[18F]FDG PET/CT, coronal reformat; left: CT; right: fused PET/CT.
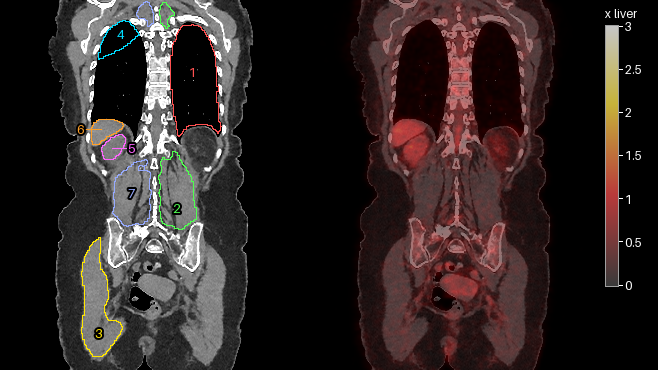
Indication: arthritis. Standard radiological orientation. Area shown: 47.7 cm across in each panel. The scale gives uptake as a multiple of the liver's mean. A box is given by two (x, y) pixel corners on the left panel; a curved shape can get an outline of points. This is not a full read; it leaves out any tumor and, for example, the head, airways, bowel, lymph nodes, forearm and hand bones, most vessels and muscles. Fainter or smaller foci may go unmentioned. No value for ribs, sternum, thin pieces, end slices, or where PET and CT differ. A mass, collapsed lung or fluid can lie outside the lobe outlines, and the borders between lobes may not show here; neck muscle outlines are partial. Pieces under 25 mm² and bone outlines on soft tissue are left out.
The plane lies in the back part of the trunk.
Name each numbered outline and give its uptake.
1: left lower lobe, mean uptake 0.1 times the liver's
2: left deep back muscles, mean uptake 0.2 times the liver's
3: right gluteus maximus, mean uptake 0.2 times the liver's
4: right upper lobe, mean uptake 0.2 times the liver's
5: right kidney
6: liver, mean uptake on this slice 1.0 times the whole liver's mean
7: right deep back muscles, mean uptake 0.2 times the liver's
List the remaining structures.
Right lower lobe: (91, 36)-(145, 135); mean uptake 0.2 times the liver's
Left upper lobe: (184, 22)-(191, 24)
Left gluteus maximus: (187, 247)-(222, 360); mean uptake 0.2 times the liver's
Left gluteus medius: (200, 234)-(208, 261)
Right gluteus medius: (103, 230)-(108, 254)
Left ilium: (181, 222)-(202, 270); mean uptake 0.5 times the liver's
Right ilium: (107, 216)-(125, 266); mean uptake 0.5 times the liver's
Sacrum: (122, 229)-(147, 260) and outline (158, 232) (165, 235) (167, 239) (172, 234) (179, 235) (177, 240) (183, 249) (179, 263) (173, 258) (172, 250) (166, 239) and (145, 240)-(161, 251); mean uptake 0.4 times the liver's
Left scapula: outline (196, 0) (199, 2) (209, 2) (209, 3) (206, 6) (206, 9) (209, 14) (211, 14) (213, 16) (216, 17) (216, 18) (217, 19) (218, 19) (218, 20) (219, 21) (220, 21) (221, 22) (221, 24) (222, 25) (222, 28) (223, 29) (223, 33) (224, 34) (224, 35) (226, 37) (226, 38) (227, 39) (228, 39) (230, 41) (230, 46) (229, 47) (229, 49) (228, 50) (226, 50) (226, 49) (225, 48) (225, 46) (224, 45) (224, 41) (223, 40) (223, 32) (221, 29) (221, 26) (219, 24) (219, 22) (218, 21) (217, 21) (215, 19) (214, 19) (212, 16) (211, 16) (209, 14) (208, 14) (207, 13) (207, 12) (205, 10) (205, 9) (204, 8) (203, 8) (203, 7) (201, 5) (199, 5) (197, 3)
Right scapula: outline (89, 0) (100, 2) (114, 0) (113, 4) (103, 10) (99, 18) (90, 22) (88, 27) (89, 39) (87, 40) (84, 53) (81, 41) (88, 35) (88, 22) (93, 17) (100, 15) (100, 6)
Vertebrae (parts of 16 levels): (154, 6)-(157, 9) and (154, 14)-(157, 19) and (140, 17)-(144, 24) and (170, 17)-(174, 23) and (149, 21)-(163, 29) and (159, 30)-(171, 38) and (144, 31)-(153, 36) and (161, 39)-(165, 49) and (148, 41)-(153, 54) and (148, 56)-(166, 69) and (148, 70)-(166, 83) and (147, 85)-(166, 95) and (147, 97)-(155, 108) and (158, 97)-(165, 106) and (145, 114)-(151, 121) and (161, 114)-(166, 123) and (142, 126)-(152, 151) and (156, 129)-(169, 151) and (139, 145)-(146, 155) and (164, 149)-(169, 155) and (150, 157)-(157, 166) and (152, 176)-(155, 186) and (153, 191)-(157, 204) and (153, 205)-(155, 215) and (150, 217)-(165, 229) and (136, 225)-(146, 230); mean uptake 0.7 times the liver's
Right ribs: (129, 19)-(138, 24) and (100, 26)-(108, 35) and (139, 30)-(144, 35) and (144, 40)-(147, 48) and (93, 45)-(99, 54) and (145, 51)-(149, 61) and (90, 61)-(95, 69) and (89, 76)-(93, 85) and (146, 82)-(147, 88) and (89, 91)-(93, 101) and (144, 97)-(146, 103) and (87, 110)-(90, 119) and (141, 114)-(146, 120) and (85, 132)-(88, 143) and (134, 134)-(141, 141) and (91, 154)-(94, 161) and (101, 170)-(105, 175)
Left ribs: (178, 16)-(207, 25) and (170, 29)-(177, 35) and (209, 35)-(215, 44) and (167, 40)-(171, 46) and (215, 51)-(220, 60) and (165, 54)-(169, 61) and (217, 67)-(221, 75) and (167, 69)-(168, 74) and (167, 82)-(169, 89) and (218, 84)-(221, 95) and (166, 96)-(169, 104) and (220, 104)-(222, 114) and (167, 112)-(171, 120) and (222, 125)-(224, 133) and (170, 135)-(177, 143) and (216, 149)-(220, 158) and (204, 166)-(210, 170)